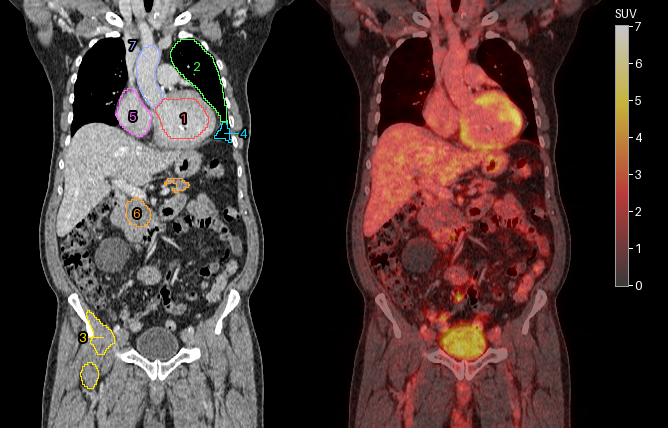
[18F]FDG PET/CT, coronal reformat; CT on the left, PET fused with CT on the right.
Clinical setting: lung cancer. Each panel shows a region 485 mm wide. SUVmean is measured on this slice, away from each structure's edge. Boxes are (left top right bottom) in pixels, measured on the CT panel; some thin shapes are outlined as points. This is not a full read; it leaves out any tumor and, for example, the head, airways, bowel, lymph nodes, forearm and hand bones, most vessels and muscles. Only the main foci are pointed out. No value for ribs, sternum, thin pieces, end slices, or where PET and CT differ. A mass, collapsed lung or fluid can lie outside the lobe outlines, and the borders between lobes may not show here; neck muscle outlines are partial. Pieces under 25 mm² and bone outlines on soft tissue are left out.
The plane lies in the middle of the trunk.
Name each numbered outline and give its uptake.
1: left ventricle, SUVmean 2.8, similar to the liver
2: left upper lobe, SUVmean 0.6, well below the liver
3: right iliopsoas, SUVmean 0.9
4: left lower lobe
5: right atrium, SUVmean 2.5, similar to the liver
6: pancreas, SUVmean 1.9, below the liver
7: aorta, SUVmean 2.3, below the liver
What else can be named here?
Urinary bladder: (136 327 177 359); peak SUV 5.8 in this picture
Liver: (56 124 180 236); SUVmean 2.8
Right lower lobe: (70 109 116 134); SUVmean 0.5, well below the liver
Right middle lobe: (72 83 124 115); SUVmean 0.7, well below the liver
Right upper lobe: (75 38 126 87); SUVmean 0.5, well below the liver
Stomach: (174 148 200 175); SUVmean 2.9, similar to the liver
Left thyroid lobe: (151 0 168 29); SUVmean 1.5, below the liver
Right thyroid lobe: (131 0 150 23); SUVmean 1.8, below the liver
Myocardium: outline 177,90 194,90 198,92 213,111 215,123 212,132 198,144 175,147 174,145 161,144 155,138 153,123 155,113 161,129 170,139 194,139 208,127 209,116 196,98 167,98 168,94; SUVmean 3.6, above the liver
Left external iliac artery: (188 325 193 331)
Right external iliac artery: (114 325 118 331)
Left external iliac or femoral vein: (180 329 193 344); SUVmean 2.0, below the liver
Right external iliac or femoral vein: (117 329 127 344); SUVmean 2.0, below the liver
Portal and splenic vein: (111 178 145 198) and (161 188 169 194); SUVmean 2.3, below the liver
Pulmonary artery: (156 64 177 85); SUVmean 2.3, below the liver
Left iliopsoas: (195 298 226 386); SUVmean 0.8
Left pubic bone: (158 347 199 380); SUVmean 1.2
Left ilium: outline 230,289 237,291 237,303 221,319 220,331 215,333 216,323 227,307; SUVmean 0.9
Right pubic bone: outline 130,349 133,349 148,362 154,362 156,376 153,380 144,369 133,361 124,361 115,356 115,351 124,353; SUVmean 1.4
Right ilium: outline 71,293 75,293 78,298 81,311 85,315 91,329 92,337 87,335 86,323 68,301; SUVmean 1.0
Left clavicle: (175 11 190 25); SUVmean 0.9
Right clavicle: (106 13 121 25); SUVmean 0.7
Right ribs: (105 32 118 37) and (89 39 96 46) and (76 56 81 65) and (71 75 76 82) and (70 94 74 102) and (68 113 72 123) and (65 135 69 144) and (59 160 62 166) and (58 186 59 192)
Left ribs: (178 32 191 38) and (202 41 207 50) and (216 60 221 68) and (221 77 224 87) and (225 98 229 108) and (228 116 232 127) and (232 137 236 145) and (238 165 241 174)
Further areas of uptake in the abdomen or pelvis: (148 295 154 299); peak SUV 5.8 in this picture.